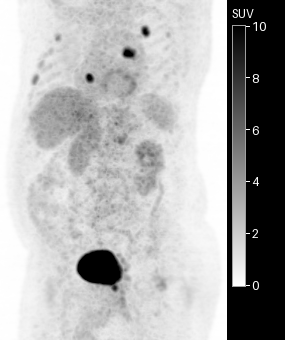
MIP of an FDG PET scan, left anterior oblique view, rotated 35°, shoulders to thighs, in inverted gray scale.
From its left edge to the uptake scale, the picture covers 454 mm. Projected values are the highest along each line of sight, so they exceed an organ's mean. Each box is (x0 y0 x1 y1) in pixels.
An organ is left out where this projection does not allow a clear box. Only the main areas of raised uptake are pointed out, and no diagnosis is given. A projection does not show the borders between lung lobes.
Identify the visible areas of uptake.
| Structure | Location | Uptake |
|---|---|---|
| heart | (69 56 141 102) | peak SUV 5.4 in this picture |
| liver | (27 86 105 151) | projected value about SUV 3.5 |
| spleen | (134 92 177 132) | projected value about SUV 2.7 |
| right kidney | (64 122 105 178) | peak SUV 5.1 in this picture |
| left kidney | (129 137 167 196) | peak SUV 5.8 in this picture |
| urinary bladder | (74 248 125 292) | peak over SUV 10, where the scale ends |
Focal uptake over the pulmonary artery, at (121 45 137 60): peak over SUV 10, where the scale ends. There is a focus of increased uptake in the right lung field, in or next to the right lower lobe (peak over SUV 10, where the scale ends), at (84 72 94 84). Focal uptake in the left lung field, in or next to the left upper lobe, at (139 24 151 37): peak over SUV 10, where the scale ends. There is a focus of increased uptake over the left adrenal gland (peak SUV 6.3 in this picture), at (117 133 125 144). Focal uptake over the liver, at (76 108 83 117): peak SUV 6.0 in this picture.